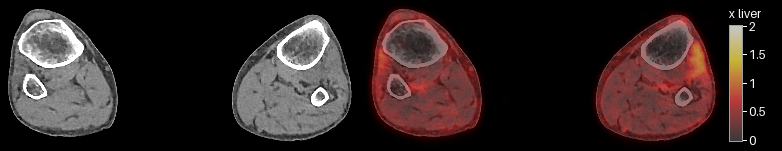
18F-FDG PET/CT, axial slice; left: CT; right: fused PET/CT.
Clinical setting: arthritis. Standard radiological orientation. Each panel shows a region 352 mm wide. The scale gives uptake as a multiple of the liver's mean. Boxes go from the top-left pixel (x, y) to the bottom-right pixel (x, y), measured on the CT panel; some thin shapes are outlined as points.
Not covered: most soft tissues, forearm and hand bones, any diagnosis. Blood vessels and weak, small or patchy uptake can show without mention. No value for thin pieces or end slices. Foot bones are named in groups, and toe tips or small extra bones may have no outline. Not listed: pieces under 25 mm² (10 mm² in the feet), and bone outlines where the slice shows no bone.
At or near the knees.
[{"structure": "left fibula", "location": "(312, 87) to (328, 106)"}, {"structure": "right fibula", "location": "(23, 73) to (47, 98)", "uptake": "mean uptake 0.1 times the liver's"}, {"structure": "left tibia", "location": "(276, 20) to (329, 69)", "uptake": "mean uptake 0.1 times the liver's"}, {"structure": "right tibia", "location": "(18, 18) to (83, 68)", "uptake": "mean uptake 0.1 times the liver's"}]
Focal uptake in the left knee region, next to the left tibia, at (325, 43) to (342, 76): peak uptake 1.2 times the liver's mean. Blood vessels and other physiologic uptake can look like this, as can disease.